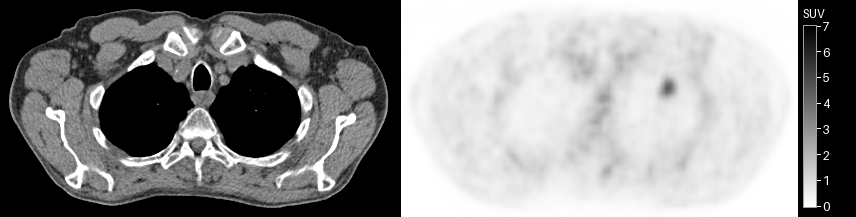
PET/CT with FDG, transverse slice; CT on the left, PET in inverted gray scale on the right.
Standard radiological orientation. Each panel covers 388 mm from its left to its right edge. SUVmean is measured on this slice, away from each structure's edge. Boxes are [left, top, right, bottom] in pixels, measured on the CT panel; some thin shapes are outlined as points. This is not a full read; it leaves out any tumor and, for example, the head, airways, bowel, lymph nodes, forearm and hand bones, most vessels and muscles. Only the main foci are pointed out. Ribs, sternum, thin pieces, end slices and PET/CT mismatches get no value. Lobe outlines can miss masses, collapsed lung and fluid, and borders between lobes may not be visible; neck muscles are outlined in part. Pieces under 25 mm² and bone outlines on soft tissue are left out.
Chest.
Outlined structures:
- Left upper lobe: [210, 65, 299, 156]; SUVmean 0.6
- Right upper lobe: [101, 63, 192, 155]; SUVmean 0.5
- Left deep back muscles: [204, 160, 234, 182]; SUVmean 1.1
- Right deep back muscles: [163, 160, 194, 182]; SUVmean 0.8
- Left clavicle: [220, 31, 246, 54]; SUVmean 1.0
- Right clavicle: [162, 31, 187, 55]; SUVmean 1.2
- Left scapula: outline 349,114 355,116 354,121 341,129 335,148 323,163 323,171 333,181 332,186 320,190 317,176 311,169 290,174 279,185 280,175 313,165 328,151 335,134 336,118; SUVmean 0.7
- Right scapula: outline 49,107 64,112 67,144 83,165 89,166 92,162 110,175 110,189 107,180 90,168 84,172 78,187 66,180 75,170 76,162 64,145 59,124 46,114; SUVmean 0.7
- Sternum: [181, 26, 197, 42] and [216, 30, 222, 37]
- Vertebrae (parts of two levels): [179, 108, 215, 138] and [203, 142, 231, 165] and [163, 143, 192, 167] and [195, 160, 202, 181]; SUVmean 1.7
- Right ribs: [129, 51, 154, 70] and [90, 86, 103, 108] and [93, 128, 106, 148] and outline 177,136 179,140 176,145 160,161 140,165 129,165 121,161 129,157 148,157 158,154 166,149
- Left ribs: [255, 56, 280, 75] and [298, 88, 311, 110] and [296, 119, 308, 141] and outline 217,135 224,146 240,157 258,159 280,153 286,153 286,156 272,165 250,164 242,159 234,161 217,146
There is a focus of increased uptake in the left lung field, in or next to the left upper lobe (peak SUV 4.5 in this picture), at [260, 80, 273, 95].